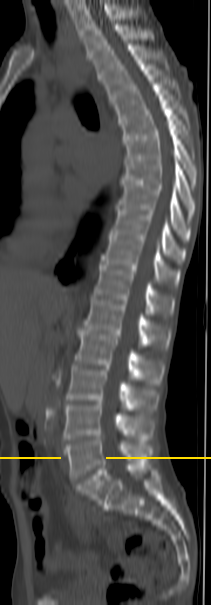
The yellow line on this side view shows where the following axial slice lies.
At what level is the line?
Level: L5.
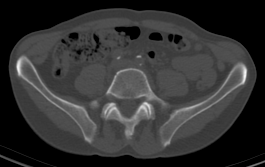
Transverse CT slice, bone window.
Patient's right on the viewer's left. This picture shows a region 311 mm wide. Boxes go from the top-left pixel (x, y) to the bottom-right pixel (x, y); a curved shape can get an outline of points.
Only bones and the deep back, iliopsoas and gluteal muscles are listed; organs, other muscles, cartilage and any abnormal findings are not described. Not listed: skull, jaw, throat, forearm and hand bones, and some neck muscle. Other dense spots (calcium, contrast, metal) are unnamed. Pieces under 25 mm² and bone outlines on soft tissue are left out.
Labeled structures:
L5 vertebra: (106, 68) to (165, 105) and outline (141, 105) (146, 108) (148, 118) (141, 119) (133, 127) (129, 137) (125, 134) (126, 127) (123, 123) (106, 118) (110, 109) (115, 107) (122, 117) (129, 119)
Left ilium: outline (238, 62) (246, 68) (244, 83) (184, 122) (164, 146) (160, 128) (171, 115) (176, 110) (198, 104) (213, 95)
Right ilium: outline (22, 55) (30, 61) (49, 91) (84, 108) (95, 125) (91, 142) (85, 140) (81, 129) (68, 114) (18, 75) (16, 63)
Sacrum: (91, 102) to (97, 107)
Left deep back muscles: (135, 123) to (158, 153)
Right deep back muscles: (96, 119) to (123, 150)
Left gluteus medius: outline (234, 91) (237, 92) (235, 98) (217, 117) (188, 136) (176, 137) (182, 126)
Right gluteus medius: outline (24, 83) (68, 116) (77, 126) (78, 132) (73, 133) (50, 118) (30, 97)
Left psoas: (157, 70) to (186, 95)
Left iliacus: (185, 99) to (199, 105)
Right psoas: (75, 64) to (105, 94)
Right iliacus: (62, 96) to (73, 100)